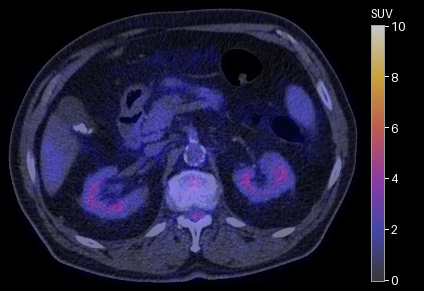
FDG PET/CT, transverse slice; fused image.
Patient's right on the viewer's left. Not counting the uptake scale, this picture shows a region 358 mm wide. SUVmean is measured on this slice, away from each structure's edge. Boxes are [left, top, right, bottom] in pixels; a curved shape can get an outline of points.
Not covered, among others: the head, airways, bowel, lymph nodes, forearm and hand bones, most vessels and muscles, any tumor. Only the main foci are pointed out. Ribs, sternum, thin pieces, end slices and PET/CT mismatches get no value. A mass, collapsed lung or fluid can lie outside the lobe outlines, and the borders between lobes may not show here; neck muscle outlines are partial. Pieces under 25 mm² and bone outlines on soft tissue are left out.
Abdomen.
On this slice:
- Gallbladder: [58, 96, 88, 125]; SUVmean about 0.6
- Left kidney: [232, 152, 295, 202]; SUVmean about 2.7
- Right kidney: [79, 166, 148, 219]; SUVmean about 2.6
- Liver: [39, 112, 78, 194] and [112, 49, 121, 55]; SUVmean about 1.5
- Pancreas: [142, 95, 183, 132]; SUVmean about 1.6
- Spleen: [286, 86, 314, 125]; SUVmean about 2.0
- Stomach: [121, 84, 149, 109]; SUVmean about 0.9
- Aorta: [184, 143, 205, 165]; SUVmean about 1.9
- Inferior vena cava: [144, 143, 163, 155]
- Portal and splenic vein: [176, 101, 203, 112] and [162, 115, 172, 126]
- Left deep back muscles: [202, 226, 272, 262]; SUVmean about 0.7
- Right deep back muscles: [115, 230, 188, 268]; SUVmean about 0.7
- Vertebrae (parts of two levels): [170, 170, 215, 206] and [206, 215, 211, 223] and [178, 216, 181, 223] and outline 204,218 208,223 202,226 198,232 198,249 193,251 192,232 188,226 181,223 182,220 197,223; SUVmean about 2.3
- Right ribs: [27, 150, 34, 178] and [146, 223, 165, 235] and [75, 235, 101, 248]
- Left ribs: [316, 81, 331, 108] and [329, 156, 340, 185] and [226, 218, 245, 226] and [275, 227, 294, 235]